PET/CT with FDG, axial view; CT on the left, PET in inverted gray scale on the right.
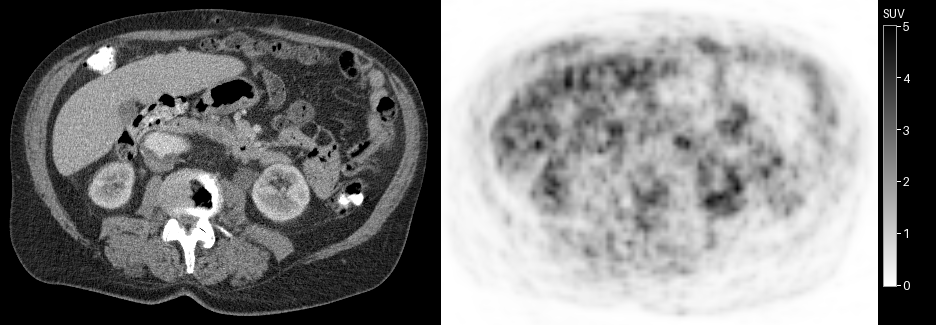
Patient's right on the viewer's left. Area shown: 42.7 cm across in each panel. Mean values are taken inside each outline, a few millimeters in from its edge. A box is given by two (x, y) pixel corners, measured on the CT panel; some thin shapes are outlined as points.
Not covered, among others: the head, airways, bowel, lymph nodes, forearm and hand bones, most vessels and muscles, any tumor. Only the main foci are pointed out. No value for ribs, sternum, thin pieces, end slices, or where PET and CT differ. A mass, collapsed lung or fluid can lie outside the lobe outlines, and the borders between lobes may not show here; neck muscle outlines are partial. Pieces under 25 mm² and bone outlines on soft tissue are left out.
Abdominal level.
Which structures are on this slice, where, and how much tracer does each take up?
The gallbladder is at (118, 100)-(137, 124), SUVmean 1.4. Left kidney, (252, 163)-(309, 221), SUVmean 2.9. Right kidney (89, 163)-(134, 207): SUVmean 2.6. The liver is at outline (181, 51) (229, 55) (243, 63) (243, 70) (186, 95) (161, 93) (149, 104) (137, 99) (121, 102) (117, 113) (124, 127) (111, 148) (89, 164) (69, 175) (62, 175) (53, 161) (53, 126) (62, 105) (73, 92) (85, 83) (108, 77) (116, 69) (150, 55), SUVmean 2.7. Pancreas (202, 119)-(235, 141): SUVmean 2.0. The stomach is at (202, 76)-(260, 113), SUVmean 1.1. The aorta is at (145, 132)-(175, 153), SUVmean 2.2. Inferior vena cava (149, 157)-(172, 171): SUVmean 1.4. The left deep back muscles are at (198, 237)-(265, 282), SUVmean 1.3. The right deep back muscles are at (110, 233)-(180, 276), SUVmean 1.3. The left psoas is at (222, 182)-(245, 224), SUVmean 1.3. Right psoas (139, 177)-(160, 216): SUVmean 1.4. Vertebrae (parts of two levels) at outline (201, 174) (208, 174) (217, 188) (217, 204) (206, 219) (214, 233) (214, 242) (209, 247) (206, 245) (209, 242) (206, 231) (198, 225) (201, 217) (190, 211) (192, 208) (213, 207) (212, 194) (193, 178) and (162, 219)-(177, 239) and outline (176, 226) (186, 237) (191, 237) (196, 228) (205, 233) (206, 239) (196, 239) (192, 246) (192, 272) (187, 270) (186, 251) (181, 242) (178, 239) (167, 239) and (218, 226)-(231, 236).
On PET there is increased uptake at (266, 195)-(282, 204) and (293, 181)-(298, 191), in or next to the left kidney (brightest of these: peak SUV 4.8 in this picture).